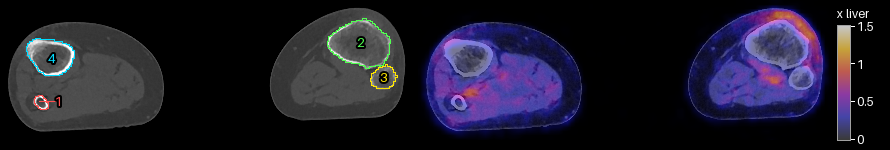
18F-FDG PET/CT, axial slice (bone window); left: CT; right: fused PET/CT.
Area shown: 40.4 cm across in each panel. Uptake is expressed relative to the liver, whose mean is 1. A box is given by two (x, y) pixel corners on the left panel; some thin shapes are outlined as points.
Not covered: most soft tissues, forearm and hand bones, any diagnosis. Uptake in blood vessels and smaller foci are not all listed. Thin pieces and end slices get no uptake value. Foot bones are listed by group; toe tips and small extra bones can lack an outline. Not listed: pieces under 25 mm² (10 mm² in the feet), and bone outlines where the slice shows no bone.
Level of the knees.
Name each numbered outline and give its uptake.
1: right fibula
2: left tibia, mean uptake 0.1 times the liver's
3: left fibula, mean uptake 0.2 times the liver's
4: right tibia, mean uptake 0.1 times the liver's
Focal uptake in the left knee region, next to the left tibia, at (352, 11)-(396, 40): peak uptake 1.0 times the liver's mean. A focus of increased uptake lies in the right knee region, next to the right fibula, at (46, 89)-(57, 95); peak uptake 0.9 times the liver's mean. A blood vessel, other physiologic uptake, inflammation or a lesion can look like this.